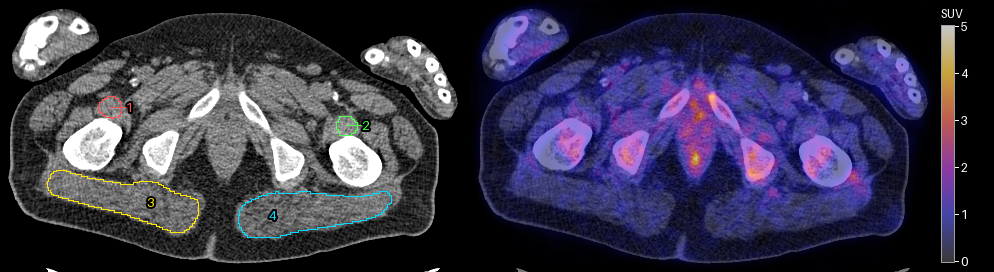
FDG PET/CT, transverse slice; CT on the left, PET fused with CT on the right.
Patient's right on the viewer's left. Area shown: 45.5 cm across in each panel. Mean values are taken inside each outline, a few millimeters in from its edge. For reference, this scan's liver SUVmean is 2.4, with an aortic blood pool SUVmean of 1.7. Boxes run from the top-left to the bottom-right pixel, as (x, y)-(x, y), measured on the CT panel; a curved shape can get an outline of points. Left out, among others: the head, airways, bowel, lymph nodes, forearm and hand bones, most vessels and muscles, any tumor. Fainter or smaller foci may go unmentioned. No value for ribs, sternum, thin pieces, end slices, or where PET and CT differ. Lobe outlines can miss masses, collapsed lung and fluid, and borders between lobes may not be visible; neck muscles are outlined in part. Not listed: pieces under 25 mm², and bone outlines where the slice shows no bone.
Pelvis.
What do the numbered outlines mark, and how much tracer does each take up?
1: right iliopsoas muscle, mean SUV 1.1
2: left iliopsoas muscle, mean SUV 1.1
3: right gluteus maximus, mean SUV 0.6
4: left gluteus maximus, mean SUV 0.7
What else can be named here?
Left ischium and pubis: outline (239, 90) (243, 90) (260, 108) (270, 132) (303, 154) (303, 164) (295, 177) (283, 183) (276, 178) (270, 142) (245, 115) (238, 98); mean SUV 2.2
Right ischium: (142, 130)-(178, 173); mean SUV 2.1
Right pubis: (187, 87)-(218, 121); mean SUV 2.0
Left femur: (329, 135)-(381, 186); mean SUV 1.4
Right femur: (63, 118)-(121, 170); mean SUV 1.4